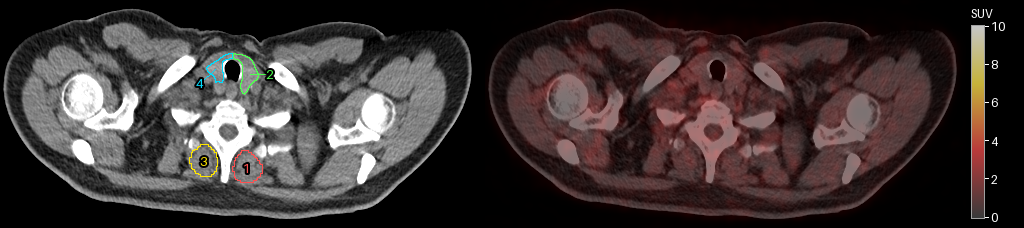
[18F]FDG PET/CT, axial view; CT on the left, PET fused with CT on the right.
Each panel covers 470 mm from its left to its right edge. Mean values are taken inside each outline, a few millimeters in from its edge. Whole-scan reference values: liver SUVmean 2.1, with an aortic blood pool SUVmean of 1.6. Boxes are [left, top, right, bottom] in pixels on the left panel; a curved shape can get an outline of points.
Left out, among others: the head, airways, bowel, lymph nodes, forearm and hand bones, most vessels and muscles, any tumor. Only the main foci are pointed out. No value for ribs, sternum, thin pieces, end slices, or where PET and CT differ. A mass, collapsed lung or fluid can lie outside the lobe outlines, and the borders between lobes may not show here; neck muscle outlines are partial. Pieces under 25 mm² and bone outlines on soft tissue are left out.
The slice passes through the thoracic inlet.
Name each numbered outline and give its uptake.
1: left deep back muscles, SUVmean about 1.0
2: left thyroid lobe, SUVmean about 1.1, below the liver
3: right deep back muscles, SUVmean about 1.0
4: right thyroid lobe, SUVmean about 1.1, below the liver
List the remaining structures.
Left clavicle: [270, 63, 300, 93]; SUVmean about 0.7
Right clavicle: [157, 56, 193, 95]; SUVmean about 0.8
Left humerus: [359, 93, 396, 134]; SUVmean about 0.4
Right humerus: [61, 73, 103, 121]; SUVmean about 0.5
Left scapula: [328, 119, 379, 146] and [357, 153, 375, 182]; SUVmean about 0.8
Right scapula: [83, 93, 136, 131] and [70, 139, 93, 162]; SUVmean about 1.0
Vertebrae (parts of three levels): [217, 100, 243, 116] and outline 215,113 228,120 243,117 256,132 234,152 225,182 221,180 217,149 202,131 195,129 198,124 210,121 and [189, 140, 199, 148] and [255, 146, 265, 156]; SUVmean about 1.3
Right rib: [172, 110, 198, 125]
Left ribs: [255, 113, 288, 129] and [268, 147, 287, 153]